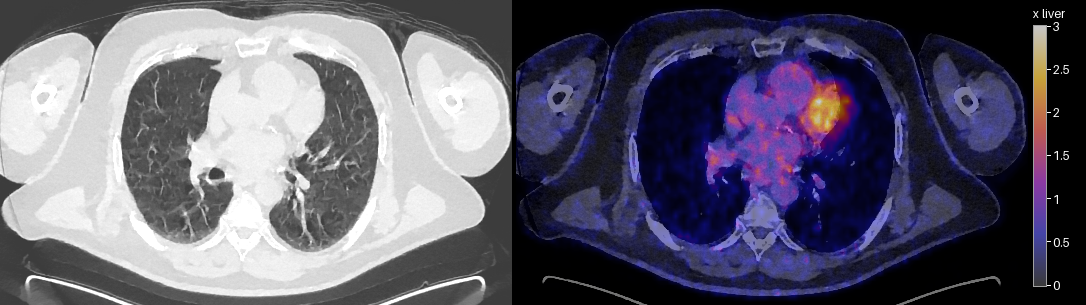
FDG PET/CT, axial view (lung window); CT on the left, PET fused with CT on the right.
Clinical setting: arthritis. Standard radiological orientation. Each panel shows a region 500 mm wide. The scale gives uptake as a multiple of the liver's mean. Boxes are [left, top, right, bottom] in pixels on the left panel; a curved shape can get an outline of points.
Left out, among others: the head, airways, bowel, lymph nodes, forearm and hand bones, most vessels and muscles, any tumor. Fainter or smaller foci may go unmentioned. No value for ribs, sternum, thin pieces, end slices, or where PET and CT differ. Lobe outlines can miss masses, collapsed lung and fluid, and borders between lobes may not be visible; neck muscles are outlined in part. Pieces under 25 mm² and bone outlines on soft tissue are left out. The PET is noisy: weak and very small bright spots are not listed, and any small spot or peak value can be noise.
Chest.
Lower lobe of the left lung, [270, 178, 366, 251], about 0.3 x liver. The lower lobe of the right lung is at [130, 172, 232, 243], about 0.3 x liver. The middle lobe of the right lung is at [121, 66, 220, 190], about 0.2 x liver. Upper lobe of the left lung, [288, 51, 378, 204], about 0.3 x liver. The upper lobe of the right lung is at [138, 56, 215, 81]. Heart muscle, [280, 86, 327, 139], about 2.0 x liver. The left atrium is at [224, 130, 282, 171], about 1.0 x liver. Right atrium, [208, 80, 233, 119], about 0.8 x liver. The right ventricle is at [251, 63, 297, 109], about 1.0 x liver. The aorta is at [224, 94, 264, 124] and [255, 178, 283, 205], about 0.9 x liver. Pulmonary artery: [195, 155, 214, 168]. Left paraspinal muscles, [248, 247, 293, 274], about 0.4 x liver. The right paraspinal muscles are at [201, 246, 237, 268], about 0.4 x liver. The left humerus is at [439, 86, 463, 113], about 0.2 x liver. Right humerus [30, 80, 56, 110]: about 0.2 x liver. Sternum at [236, 39, 268, 56]. Vertebrae (parts of two levels) at [230, 194, 260, 211] and [227, 228, 260, 243] and [233, 243, 254, 260]. The right ribs are at [134, 52, 162, 79] and [114, 135, 122, 182] and outline 131,215 135,220 145,224 153,232 156,242 166,248 158,249 147,242 135,229 and [199, 219, 228, 249]. Left ribs at [329, 52, 356, 66] and [378, 113, 385, 163] and outline 372,200 374,200 374,208 370,219 351,245 343,249 348,243 349,233 and [261, 224, 283, 250].